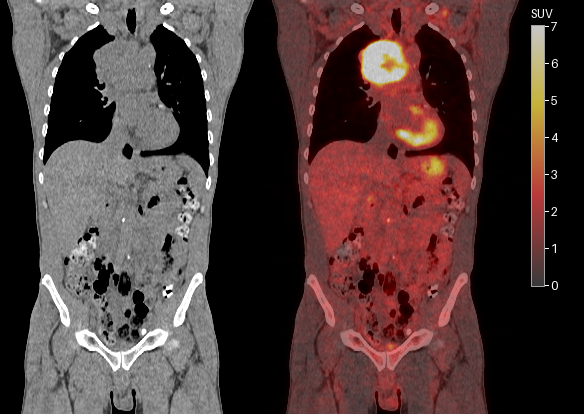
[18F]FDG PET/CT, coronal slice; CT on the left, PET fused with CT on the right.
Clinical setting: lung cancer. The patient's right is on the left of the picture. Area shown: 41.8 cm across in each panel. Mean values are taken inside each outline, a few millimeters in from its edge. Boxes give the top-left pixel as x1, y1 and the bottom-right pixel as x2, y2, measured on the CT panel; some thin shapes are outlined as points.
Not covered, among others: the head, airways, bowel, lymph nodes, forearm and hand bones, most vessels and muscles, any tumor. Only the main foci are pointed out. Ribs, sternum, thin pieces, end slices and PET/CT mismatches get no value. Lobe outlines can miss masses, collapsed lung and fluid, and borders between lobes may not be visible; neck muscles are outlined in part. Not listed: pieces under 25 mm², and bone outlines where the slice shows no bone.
The plane lies in the middle of the trunk.
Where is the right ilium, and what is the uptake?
Outline 45,274 49,275 58,297 66,307 69,320 67,327 62,323 59,309 53,301 48,288 42,282; SUVmean 1.7.
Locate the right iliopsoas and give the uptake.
At x1=60 y1=288 x2=87 y2=329 and x1=55 y1=350 x2=71 y2=368; SUVmean 1.1.
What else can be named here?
Right middle lobe: x1=50 y1=94 x2=113 y2=119; SUVmean 0.5
Left ventricle: x1=141 y1=112 x2=173 y2=141; SUVmean 3.8
Spleen: x1=177 y1=155 x2=204 y2=186; SUVmean 1.6
Right clavicle: x1=86 y1=4 x2=97 y2=14; SUVmean 0.8
Left external iliac or femoral vein: x1=147 y1=320 x2=152 y2=327
Left thyroid lobe: x1=136 y1=0 x2=143 y2=21; SUVmean 1.5
Left atrium: x1=117 y1=94 x2=151 y2=128; SUVmean 1.7
Left iliopsoas: x1=153 y1=283 x2=187 y2=327 and x1=169 y1=348 x2=188 y2=370; SUVmean 1.2
Right lower lobe: x1=43 y1=111 x2=110 y2=162 and x1=123 y1=144 x2=131 y2=156; SUVmean 0.3
Left lower lobe: outline 188,122 206,122 206,149 208,155 206,173 199,161 187,153 141,154 141,152 146,152 147,150 161,150 171,146 180,134 180,127; SUVmean 0.5
Myocardium: outline 153,109 170,111 178,124 179,134 177,138 166,147 148,147 137,134 138,129 140,129 141,134 151,142 165,142 174,134 174,127 169,118 164,113 158,113; SUVmean 3.0
Left gluteus medius: x1=196 y1=305 x2=206 y2=323; SUVmean 0.8
Left femur: x1=171 y1=341 x2=177 y2=346
Urinary bladder: x1=110 y1=343 x2=130 y2=349; peak SUV 3.7 in this picture
Right thyroid lobe: x1=121 y1=2 x2=126 y2=16
Right ribs: x1=87 y1=22 x2=98 y2=31 and x1=71 y1=37 x2=77 y2=44 and x1=59 y1=52 x2=63 y2=59 and x1=52 y1=67 x2=56 y2=76 and x1=48 y1=86 x2=52 y2=96 and x1=45 y1=105 x2=49 y2=115 and x1=43 y1=124 x2=47 y2=136 and x1=39 y1=148 x2=42 y2=158 and x1=39 y1=172 x2=42 y2=183
Right external iliac artery: x1=90 y1=309 x2=94 y2=316
Pulmonary artery: x1=118 y1=71 x2=152 y2=87; SUVmean 1.8
Right gluteus minimus: x1=43 y1=290 x2=54 y2=319; SUVmean 0.8
Left clavicle: x1=161 y1=2 x2=172 y2=14; SUVmean 0.9
Aorta: x1=120 y1=204 x2=132 y2=246 and x1=139 y1=51 x2=155 y2=65; SUVmean 1.7
Left acetabulum and pubic bone: outline 154,328 165,330 167,333 165,342 162,346 144,349 133,360 128,370 124,370 122,368 122,352 135,347 146,333 151,332; SUVmean 1.8
Left ilium: outline 197,272 202,275 201,282 193,288 184,311 184,319 179,325 174,325 173,320 176,311 182,300 185,299 188,287; SUVmean 1.8
Inferior vena cava: x1=103 y1=127 x2=126 y2=160 and x1=111 y1=234 x2=114 y2=244; SUVmean 1.1
Left upper lobe: x1=150 y1=26 x2=206 y2=126; SUVmean 0.5
Right atrium: x1=113 y1=118 x2=124 y2=130
Liver: x1=43 y1=140 x2=131 y2=254 and x1=141 y1=157 x2=162 y2=164; SUVmean 1.9
Pancreas: x1=145 y1=182 x2=168 y2=196; SUVmean 2.2
Right acetabulum and pubic bone: outline 84,328 94,333 103,347 111,352 118,352 119,366 116,370 111,368 96,349 87,349 78,344 73,332; SUVmean 1.7
Right external iliac or femoral vein: x1=90 y1=318 x2=94 y2=327
Right upper lobe: x1=51 y1=26 x2=112 y2=104; SUVmean 0.4
Left gluteus minimus: x1=188 y1=290 x2=199 y2=331; SUVmean 0.9
Left ribs: x1=163 y1=24 x2=173 y2=31 and x1=184 y1=39 x2=188 y2=46 and x1=196 y1=54 x2=199 y2=63 and x1=200 y1=71 x2=206 y2=80 and x1=205 y1=92 x2=208 y2=100 and x1=207 y1=111 x2=210 y2=121 and x1=207 y1=131 x2=211 y2=141 and x1=209 y1=154 x2=212 y2=164 and x1=205 y1=176 x2=209 y2=188
Stomach: x1=139 y1=157 x2=181 y2=184; SUVmean 3.4
Right humerus: x1=37 y1=0 x2=41 y2=1
Increased uptake in the chest, right of the midline, next to the right upper lobe and the pulmonary artery covers x1=95 y1=32 x2=144 y2=89 (peak above SUV 7, the top of the scale). A focus of increased uptake lies in the lower neck, left of the midline, at x1=177 y1=9 x2=182 y2=16; peak SUV 3.8 in this picture.